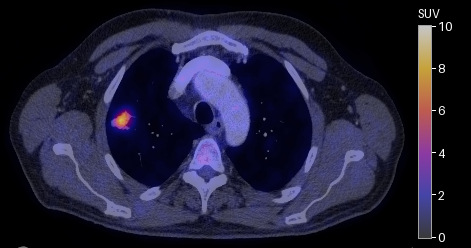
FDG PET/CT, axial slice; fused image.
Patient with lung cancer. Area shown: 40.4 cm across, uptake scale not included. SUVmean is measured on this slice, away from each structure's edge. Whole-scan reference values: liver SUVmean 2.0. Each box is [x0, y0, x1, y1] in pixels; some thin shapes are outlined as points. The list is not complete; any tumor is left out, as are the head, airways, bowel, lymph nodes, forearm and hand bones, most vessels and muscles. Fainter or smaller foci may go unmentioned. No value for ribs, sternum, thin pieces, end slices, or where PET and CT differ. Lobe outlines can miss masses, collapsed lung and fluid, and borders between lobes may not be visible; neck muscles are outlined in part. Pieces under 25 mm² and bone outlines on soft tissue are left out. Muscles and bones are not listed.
Chest.
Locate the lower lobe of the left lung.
At [239, 172, 284, 191].
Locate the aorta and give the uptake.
At [195, 72, 249, 144]; mean SUV 1.8, similar to the liver.
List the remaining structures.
Upper lobe of the left lung: [227, 55, 311, 183]; mean SUV 0.5, well below the liver
Upper lobe of the right lung: [107, 50, 203, 186]; mean SUV 0.5, well below the liver
A focus of increased uptake lies in the right lung field, in or next to the upper lobe of the right lung, at [113, 108, 132, 129]; SUV up to 8.5 here.